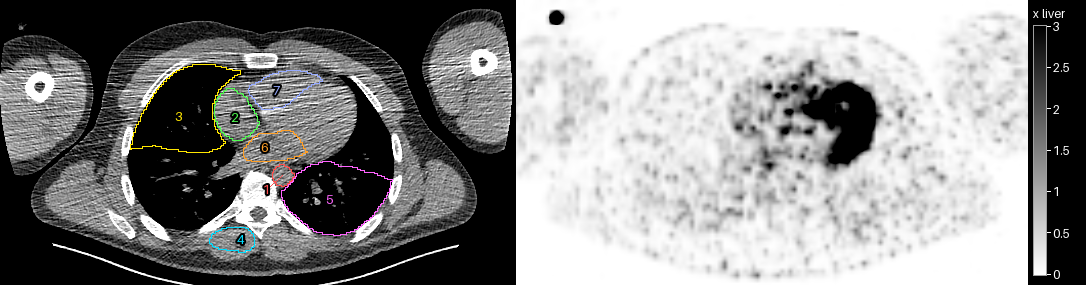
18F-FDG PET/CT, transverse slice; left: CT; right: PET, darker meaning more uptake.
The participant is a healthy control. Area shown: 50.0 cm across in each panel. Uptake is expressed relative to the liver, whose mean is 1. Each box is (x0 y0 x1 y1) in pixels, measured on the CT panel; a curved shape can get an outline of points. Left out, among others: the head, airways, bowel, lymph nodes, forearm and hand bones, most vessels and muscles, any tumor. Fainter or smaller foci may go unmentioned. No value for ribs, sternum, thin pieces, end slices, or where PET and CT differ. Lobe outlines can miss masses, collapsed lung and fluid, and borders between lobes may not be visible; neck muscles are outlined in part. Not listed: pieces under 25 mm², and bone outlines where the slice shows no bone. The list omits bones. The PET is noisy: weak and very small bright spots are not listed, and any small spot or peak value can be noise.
Chest.
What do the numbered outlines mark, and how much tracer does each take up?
1: aorta, about 0.8 x liver
2: right atrium, about 1.0 x liver
3: middle lobe of the right lung, about 0.3 x liver
4: right paraspinal muscles, about 0.2 x liver
5: lower lobe of the left lung, about 0.5 x liver
6: left atrium, about 0.9 x liver
7: right ventricle, about 1.7 x liver
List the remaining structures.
Lower lobe of the right lung: (127 143 240 231); about 0.5 x liver
Upper lobe of the left lung: (328 78 393 178); about 0.5 x liver
Heart muscle: outline 320,82 342,85 350,91 356,102 356,123 344,146 315,160 308,156 308,151 327,147 345,124 343,99 333,90 323,90 296,112 286,112 283,108 304,90; above the display maximum of 3 x liver
Left ventricle: (277 91 345 150); about 3.0 x liver
Left paraspinal muscles: (264 227 308 255); about 0.2 x liver
There is a focus of increased uptake beside the right arm, where the CT shows air (peak above the display maximum of 3 x liver), at (33 10 48 24). Tracer in an arm vein, in the injection line or on the skin can give uptake in or beside an arm.